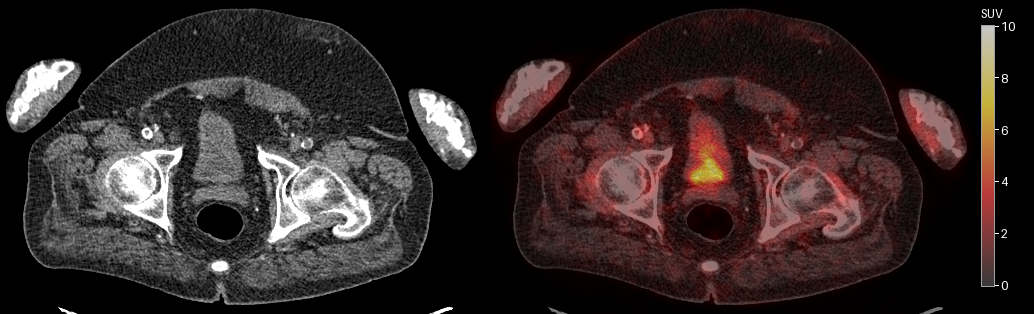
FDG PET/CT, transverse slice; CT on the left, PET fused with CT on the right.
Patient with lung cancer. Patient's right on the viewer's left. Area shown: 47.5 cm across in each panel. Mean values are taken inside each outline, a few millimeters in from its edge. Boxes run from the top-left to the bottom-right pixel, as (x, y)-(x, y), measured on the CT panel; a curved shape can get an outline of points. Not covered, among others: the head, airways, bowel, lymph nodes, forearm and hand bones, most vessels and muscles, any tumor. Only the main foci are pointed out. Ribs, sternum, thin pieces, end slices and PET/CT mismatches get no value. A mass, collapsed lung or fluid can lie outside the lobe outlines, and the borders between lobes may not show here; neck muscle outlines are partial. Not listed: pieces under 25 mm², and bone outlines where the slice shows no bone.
Pelvis.
Urinary bladder (193, 111)-(242, 182): peak SUV 8.2 in this picture. The left femoral artery is at (301, 138)-(313, 149). The right external iliac or femoral artery is at (141, 128)-(151, 138). Left femoral vein: (289, 139)-(300, 150). Right external iliac or femoral vein: (152, 131)-(163, 143). The left gluteus maximus is at (243, 236)-(394, 286), SUVmean about 0.8. Right gluteus maximus (47, 222)-(193, 280): SUVmean about 0.7. The right gluteus medius is at (57, 167)-(93, 217), SUVmean about 0.8. Right gluteus minimus at outline (84, 170) (88, 170) (90, 173) (91, 184) (97, 195) (113, 209) (98, 206) (87, 197) (83, 180). Left iliopsoas, (320, 142)-(351, 178), SUVmean about 1.2. Right iliopsoas (103, 125)-(137, 149): SUVmean about 1.1. The left hip bone around the acetabulum is at outline (257, 147) (299, 167) (299, 173) (288, 179) (285, 193) (307, 211) (310, 218) (307, 223) (271, 243) (268, 239) (277, 218) (277, 181) (272, 171) (258, 160), SUVmean about 1.4. Right hip bone around the acetabulum (124, 147)-(182, 230): SUVmean about 1.5. Coccyx or lowest sacrum at (211, 261)-(228, 270). Left femur (291, 164)-(370, 236): SUVmean about 1.1. The right femur is at (104, 155)-(156, 205), SUVmean about 1.0.
Increased uptake in or close to the urinary bladder lies at (200, 142)-(233, 184); peak SUV 8.2 in this picture.